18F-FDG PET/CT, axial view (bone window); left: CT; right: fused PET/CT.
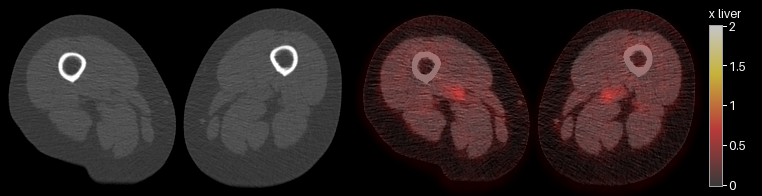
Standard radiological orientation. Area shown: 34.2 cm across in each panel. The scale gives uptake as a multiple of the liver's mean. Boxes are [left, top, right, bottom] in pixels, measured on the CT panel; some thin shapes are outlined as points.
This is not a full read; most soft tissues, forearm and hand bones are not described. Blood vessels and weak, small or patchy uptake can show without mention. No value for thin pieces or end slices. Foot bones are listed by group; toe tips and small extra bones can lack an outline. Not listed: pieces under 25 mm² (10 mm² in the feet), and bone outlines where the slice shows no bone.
Thighs.
| Structure | Location | Uptake |
|---|---|---|
| left femur | [269, 44, 298, 76] | about 0.2 x liver |
| right femur | [57, 51, 86, 83] | about 0.2 x liver |